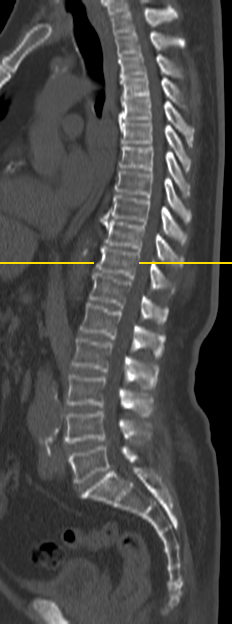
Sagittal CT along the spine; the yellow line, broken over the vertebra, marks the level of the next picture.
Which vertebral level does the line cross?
The line runs through the body of T11.
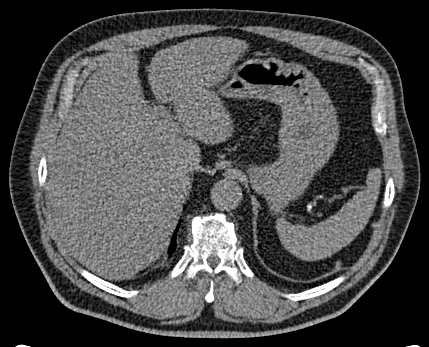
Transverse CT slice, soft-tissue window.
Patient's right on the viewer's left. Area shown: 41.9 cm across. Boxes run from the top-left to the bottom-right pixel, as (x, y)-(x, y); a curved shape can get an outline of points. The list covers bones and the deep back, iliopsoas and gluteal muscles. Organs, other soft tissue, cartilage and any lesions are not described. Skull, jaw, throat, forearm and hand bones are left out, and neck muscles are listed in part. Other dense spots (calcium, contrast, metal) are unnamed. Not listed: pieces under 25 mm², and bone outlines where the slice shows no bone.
| Structure | Location |
|---|---|
| part of T10 | (205, 284)-(212, 302) |
| T11 vertebra | (185, 213)-(241, 281) |
| left 8th rib | (376, 122)-(384, 132) |
| left 9th rib | (385, 178)-(394, 205) |
| left 10th rib | outline (342, 276) (343, 278) (337, 285) (320, 294) (304, 298) (287, 297) (288, 295) (308, 292) |
| left 11th rib | (235, 249)-(253, 277) |
| right 9th rib | (39, 156)-(46, 181) |
| right 10th rib | outline (82, 270) (125, 292) (137, 292) (130, 295) (121, 295) (107, 291) (88, 280) (82, 274) |
| right 11th rib | (170, 247)-(192, 277) |
| left deep back muscles | (216, 278)-(280, 317) |
| right deep back muscles | (139, 276)-(206, 315) |